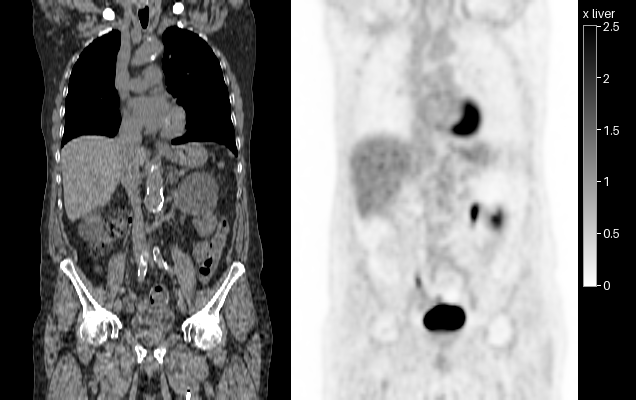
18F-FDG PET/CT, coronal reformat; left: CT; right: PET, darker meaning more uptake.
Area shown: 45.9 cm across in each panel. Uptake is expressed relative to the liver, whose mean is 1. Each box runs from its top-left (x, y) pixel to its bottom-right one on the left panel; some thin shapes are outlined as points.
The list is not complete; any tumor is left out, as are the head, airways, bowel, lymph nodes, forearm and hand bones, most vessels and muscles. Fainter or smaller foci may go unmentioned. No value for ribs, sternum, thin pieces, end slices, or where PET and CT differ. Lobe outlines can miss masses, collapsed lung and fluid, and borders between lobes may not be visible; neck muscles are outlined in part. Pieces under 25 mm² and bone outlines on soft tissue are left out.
The plane lies in the middle of the trunk.
| Structure | Location | Uptake |
|---|---|---|
| left adrenal gland | (168, 172) to (178, 183) | - |
| urinary bladder | (132, 306) to (173, 333) | peak above 2.5 times the liver's mean, the top of the scale |
| left kidney | (192, 200) to (216, 236) | mean uptake 1.1 times the liver's |
| right kidney | (95, 216) to (98, 218) | - |
| liver | (61, 137) to (121, 221) and (135, 147) to (146, 165) | here 1.0 times the whole liver's mean |
| left lower lobe | (172, 94) to (237, 155) | mean uptake 0.2 times the liver's |
| right lower lobe | (61, 109) to (120, 146) | mean uptake 0.2 times the liver's |
| right middle lobe | (65, 81) to (118, 118) | mean uptake 0.2 times the liver's |
| left upper lobe | (163, 28) to (227, 108) | mean uptake 0.2 times the liver's |
| right upper lobe | (70, 31) to (120, 80) | mean uptake 0.2 times the liver's |
| pancreas | (182, 169) to (185, 171) | - |
| stomach | (162, 144) to (208, 168) | mean uptake 0.9 times the liver's |
| left thyroid lobe | (150, 6) to (154, 18) | - |
| myocardium | (161, 106) to (186, 136) | peak above 2.5 times the liver's mean, the top of the scale |
| left atrium | (130, 97) to (170, 127) | mean uptake 0.8 times the liver's |
| right atrium | (121, 109) to (140, 133) | mean uptake 0.8 times the liver's |
| left ventricle | (164, 112) to (175, 130) | - |
| aorta | (144, 166) to (163, 208) and (132, 41) to (162, 65) | mean uptake 0.8 times the liver's |
| left iliac artery | outline (154, 247) (157, 247) (159, 250) (165, 265) (172, 266) (175, 274) (171, 274) (170, 271) (165, 271) (164, 268) (159, 268) (157, 262) (154, 261) and (179, 294) to (182, 299) | - |
| right iliac artery | (138, 253) to (148, 280) and (119, 287) to (129, 293) | - |
| left iliac vein | (178, 300) to (185, 311) | - |
| right iliac vein | (113, 300) to (121, 311) | - |
| right common iliac vein | (135, 250) to (140, 265) | - |
| inferior vena cava | (118, 125) to (144, 243) | mean uptake 0.7 times the liver's |
| portal and splenic vein | (179, 172) to (183, 174) | - |
| pulmonary artery | (129, 69) to (161, 90) | mean uptake 0.8 times the liver's |
| left gluteus medius | (237, 278) to (252, 327) | mean uptake 0.4 times the liver's |
| right gluteus medius | (53, 284) to (64, 315) | mean uptake 0.4 times the liver's |
| left gluteus minimus | (224, 287) to (237, 330) | mean uptake 0.4 times the liver's |
| right gluteus minimus | (64, 278) to (77, 318) | mean uptake 0.4 times the liver's |
| left iliopsoas | outline (174, 250) (181, 250) (183, 255) (189, 259) (196, 291) (206, 291) (207, 287) (214, 287) (217, 281) (223, 277) (226, 269) (228, 269) (227, 277) (222, 286) (219, 287) (219, 290) (205, 303) (200, 311) (194, 312) (194, 315) (190, 315) (187, 303) (179, 290) (174, 268) and (212, 337) to (227, 365) | mean uptake 0.3 times the liver's |
| right iliopsoas | (78, 256) to (123, 311) and (78, 344) to (90, 361) | mean uptake 0.3 times the liver's |
| left ilium and acetabulum | outline (234, 262) (241, 262) (244, 271) (228, 287) (222, 305) (219, 306) (218, 321) (204, 321) (197, 330) (190, 331) (190, 340) (184, 340) (182, 325) (191, 316) (195, 316) (196, 312) (201, 312) (211, 302) (227, 280) | mean uptake 0.4 times the liver's |
| left pubic bone | (154, 347) to (164, 361) | - |
| right ilium and acetabulum | outline (64, 259) (71, 259) (77, 277) (94, 302) (101, 309) (106, 309) (107, 312) (111, 312) (111, 315) (118, 319) (121, 327) (117, 336) (111, 336) (112, 328) (108, 327) (107, 324) (102, 324) (101, 321) (87, 321) (86, 318) (83, 318) (83, 306) (75, 284) (72, 283) (69, 275) (65, 274) (61, 268) (61, 262) | mean uptake 0.5 times the liver's |
| right pubic bone | (135, 347) to (145, 361) | - |
| left clavicle | (174, 3) to (182, 15) | - |
| right clavicle | (103, 9) to (113, 21) | - |
| left femur | (195, 322) to (221, 349) | mean uptake 0.1 times the liver's |
| right femur | (80, 319) to (107, 343) | mean uptake 0.2 times the liver's |
| right ribs | (99, 28) to (110, 36) and (85, 41) to (91, 46) and (72, 56) to (77, 61) and (65, 72) to (70, 77) and (63, 87) to (67, 96) and (60, 106) to (63, 118) and (60, 128) to (63, 136) and (56, 150) to (58, 161) and (57, 175) to (60, 183) and (59, 200) to (60, 208) | - |
| left ribs | (178, 22) to (186, 27) and (200, 34) to (206, 40) and (220, 62) to (224, 68) and (224, 78) to (228, 83) and (230, 94) to (233, 105) and (231, 112) to (235, 124) and (236, 137) to (239, 149) and (238, 162) to (241, 171) | - |
On PET there is increased uptake at (202, 216) to (208, 224), in or next to the left kidney (peak uptake 2.4 times the liver's mean).
Further areas of uptake in the abdomen or pelvis: (180, 206) to (186, 218); peak above 2.5 times the liver's mean, the top of the scale.